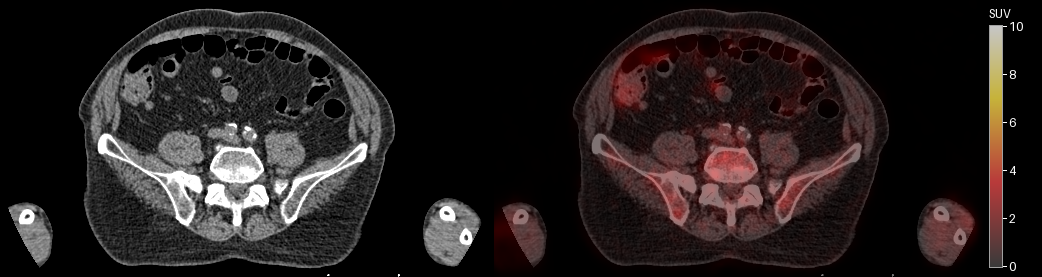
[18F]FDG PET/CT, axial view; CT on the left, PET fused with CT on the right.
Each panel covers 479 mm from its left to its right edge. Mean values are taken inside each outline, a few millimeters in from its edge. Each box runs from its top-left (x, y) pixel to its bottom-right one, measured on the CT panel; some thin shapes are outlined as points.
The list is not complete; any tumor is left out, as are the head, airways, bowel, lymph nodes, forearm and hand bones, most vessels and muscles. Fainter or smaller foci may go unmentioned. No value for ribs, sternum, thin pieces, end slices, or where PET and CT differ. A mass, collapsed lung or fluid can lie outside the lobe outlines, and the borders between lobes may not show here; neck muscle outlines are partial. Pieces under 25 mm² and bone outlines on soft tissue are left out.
Pelvic level.
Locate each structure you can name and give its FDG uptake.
Outlined structures:
Left common iliac artery: (243, 127) to (257, 141)
Right common iliac artery: (226, 122) to (237, 134)
Left common iliac vein: (223, 132) to (240, 144)
Right common iliac vein: (207, 128) to (223, 138)
Left paraspinal muscles: (244, 210) to (279, 238); mean SUV 0.8
Right paraspinal muscles: (195, 207) to (231, 238); mean SUV 0.8
Left gluteus medius: (303, 165) to (357, 212); mean SUV 0.6
Right gluteus medius: outline (107, 158) (128, 165) (162, 188) (171, 202) (171, 209) (161, 211) (139, 197) (113, 172); mean SUV 0.7
Left psoas muscle: (266, 133) to (302, 167); mean SUV 0.9
Left iliacus muscle: (300, 167) to (314, 174)
Right iliopsoas muscle: (123, 133) to (200, 171); mean SUV 0.8
Left iliac bone: outline (361, 142) (366, 144) (365, 158) (318, 181) (306, 193) (294, 220) (286, 223) (281, 215) (281, 204) (289, 195) (293, 181) (334, 167); mean SUV 1.7
Right iliac bone: outline (103, 133) (111, 135) (133, 161) (153, 172) (182, 172) (183, 189) (194, 204) (194, 214) (188, 226) (176, 218) (172, 199) (154, 177) (128, 161) (98, 151) (98, 139); mean SUV 1.5
Sacrum: (181, 173) to (202, 192) and (207, 184) to (223, 195) and (273, 179) to (286, 194) and (252, 185) to (265, 195)
Vertebra: (210, 148) to (263, 181) and outline (250, 192) (254, 193) (263, 204) (243, 206) (240, 209) (242, 220) (239, 224) (233, 223) (233, 210) (229, 206) (209, 203) (218, 193) (220, 195) (223, 193) (223, 197) (230, 205) (243, 205); mean SUV 2.4